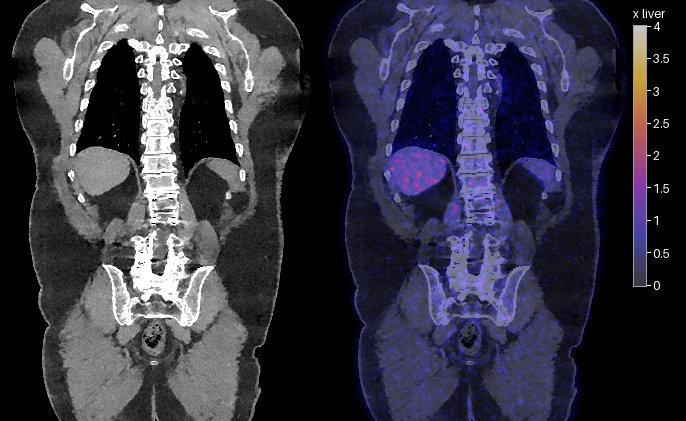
PET/CT with FDG, coronal slice; CT on the left, PET fused with CT on the right.
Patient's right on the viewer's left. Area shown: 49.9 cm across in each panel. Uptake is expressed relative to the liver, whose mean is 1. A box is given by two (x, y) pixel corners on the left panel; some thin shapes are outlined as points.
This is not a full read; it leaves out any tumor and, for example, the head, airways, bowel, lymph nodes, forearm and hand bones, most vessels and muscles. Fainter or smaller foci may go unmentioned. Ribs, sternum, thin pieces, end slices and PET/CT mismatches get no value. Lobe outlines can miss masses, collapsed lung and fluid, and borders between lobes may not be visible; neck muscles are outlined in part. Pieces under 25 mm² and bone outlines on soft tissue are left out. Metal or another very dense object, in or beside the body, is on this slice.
The plane lies in the back part of the trunk.
| Structure | Location | Uptake |
|---|---|---|
| liver | (75, 146)-(129, 194) | mean uptake on this slice 1.0 times the whole liver's mean |
| lower lobe of the left lung | (180, 49)-(237, 174) | about 0.3 x liver |
| lower lobe of the right lung | (77, 69)-(139, 163) | about 0.3 x liver |
| upper lobe of the left lung | (190, 44)-(201, 50) | - |
| upper lobe of the right lung | (97, 40)-(134, 80) | about 0.3 x liver |
| spleen | (208, 159)-(235, 181) | about 0.7 x liver |
| aorta | (182, 81)-(185, 91) | - |
| left paraspinal muscles | (162, 9)-(182, 44) | about 0.4 x liver |
| right paraspinal muscles | (136, 9)-(157, 44) | about 0.4 x liver |
| left gluteus maximus | (171, 309)-(243, 420) | about 0.3 x liver |
| right gluteus maximus | (62, 309)-(139, 420) | about 0.3 x liver |
| left gluteus medius | (200, 274)-(226, 323) | about 0.3 x liver |
| right gluteus medius | (82, 269)-(111, 323) | about 0.3 x liver |
| left psoas muscle | (179, 190)-(195, 235) | about 0.6 x liver |
| right psoas muscle | (129, 194)-(144, 230) | about 0.8 x liver |
| left iliac bone | (183, 265)-(212, 325) | about 0.5 x liver |
| right iliac bone | (103, 264)-(128, 324) | about 0.6 x liver |
| sacrum | (127, 287)-(183, 325) | about 0.4 x liver |
| left scapula | outline (210, 6) (213, 10) (218, 10) (219, 11) (225, 11) (231, 9) (234, 10) (234, 13) (231, 13) (226, 17) (226, 26) (228, 27) (228, 31) (233, 36) (237, 37) (239, 40) (242, 41) (242, 44) (246, 51) (246, 54) (248, 57) (249, 71) (251, 72) (251, 80) (252, 81) (251, 89) (245, 88) (245, 84) (244, 83) (245, 72) (247, 69) (247, 65) (248, 64) (245, 51) (237, 39) (232, 39) (232, 37) (229, 34) (229, 32) (225, 28) (224, 19) (220, 15) (212, 13) (210, 10) | - |
| right scapula | outline (83, 2) (87, 2) (94, 9) (104, 9) (105, 7) (115, 6) (112, 10) (102, 9) (95, 16) (94, 24) (85, 31) (80, 39) (76, 42) (72, 73) (69, 79) (65, 79) (65, 77) (63, 76) (63, 66) (65, 65) (65, 60) (69, 59) (74, 54) (75, 45) (77, 39) (79, 38) (80, 32) (93, 23) (93, 14) (90, 10) (82, 8) (81, 5) | about 0.6 x liver |
| vertebrae (parts of 17 levels) | (158, 5)-(163, 13) and (159, 19)-(162, 28) and (156, 32)-(163, 43) and (140, 40)-(167, 58) and (169, 42)-(177, 51) and (143, 56)-(154, 66) and (160, 56)-(172, 69) and (147, 66)-(151, 79) and (161, 66)-(168, 78) and (158, 85)-(165, 100) and (146, 86)-(155, 100) and (145, 102)-(167, 118) and (146, 119)-(167, 134) and (144, 136)-(170, 151) and (142, 154)-(173, 170) and (143, 172)-(178, 190) and (145, 190)-(178, 210) and (149, 211)-(178, 221) and outline (152, 230) (155, 232) (155, 234) (151, 239) (151, 248) (148, 241) (141, 239) (139, 241) (135, 241) (132, 238) (132, 236) (135, 235) (144, 237) (149, 233) (149, 231) and (166, 234)-(182, 258) and (147, 247)-(151, 253) and (166, 259)-(176, 271) and (145, 266)-(150, 271) and (135, 272)-(174, 289) | about 0.7 x liver |
| right ribs | (115, 25)-(126, 30) and (127, 39)-(139, 49) and (97, 41)-(114, 51) and (135, 55)-(142, 63) and (90, 60)-(99, 70) and (138, 67)-(144, 78) and (84, 79)-(93, 90) and (141, 82)-(146, 95) and (80, 99)-(87, 110) and (142, 99)-(146, 110) and (142, 115)-(145, 126) and (75, 120)-(81, 131) and (141, 134)-(145, 143) and (70, 144)-(75, 155) and (68, 170)-(73, 180) and (77, 194)-(83, 201) | - |
| left ribs | (188, 29)-(205, 36) and (177, 42)-(189, 50) and (204, 46)-(218, 55) and (172, 57)-(179, 65) and (214, 64)-(225, 74) and (170, 71)-(179, 79) and (220, 81)-(229, 91) and (168, 82)-(174, 91) and (166, 97)-(171, 109) and (224, 100)-(231, 113) and (168, 114)-(172, 125) and (229, 120)-(235, 133) and (169, 134)-(173, 141) and (235, 144)-(241, 155) and (240, 170)-(243, 180) and (226, 192)-(229, 199) | - |